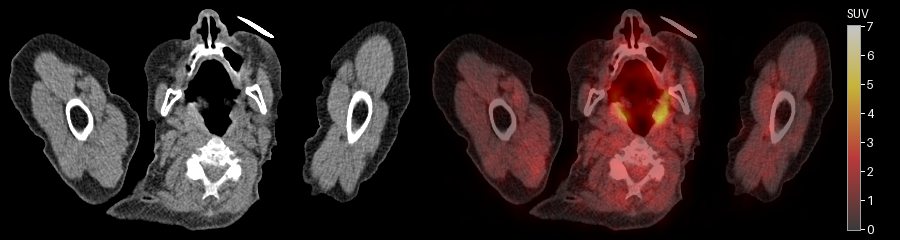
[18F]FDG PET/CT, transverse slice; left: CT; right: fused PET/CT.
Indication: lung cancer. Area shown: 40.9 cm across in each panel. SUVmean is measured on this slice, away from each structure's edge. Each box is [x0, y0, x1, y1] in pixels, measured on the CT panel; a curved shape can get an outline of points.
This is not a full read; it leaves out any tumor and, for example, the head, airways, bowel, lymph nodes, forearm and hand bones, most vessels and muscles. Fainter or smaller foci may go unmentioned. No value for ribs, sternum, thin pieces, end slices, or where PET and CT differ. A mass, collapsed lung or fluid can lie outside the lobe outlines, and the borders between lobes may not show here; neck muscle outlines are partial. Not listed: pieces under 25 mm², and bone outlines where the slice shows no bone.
Level of the middle cervical spine.
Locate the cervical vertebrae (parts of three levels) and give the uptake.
At [208, 136, 225, 148] and [192, 146, 239, 166] and outline 189,159 197,161 211,183 216,183 231,167 239,167 240,174 237,178 226,177 220,183 216,189 217,198 213,194 203,198 206,192 205,181 200,177 189,177; SUVmean 1.8.
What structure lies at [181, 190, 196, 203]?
Right deep back muscles (part).
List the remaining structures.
Left humerus: [346, 90, 371, 144]; SUVmean 0.7
Left deep back muscles (part): [220, 190, 230, 202]
Right humerus: [66, 98, 92, 141]; SUVmean 0.4
A focus of increased uptake lies at the level of the middle of the neck, left of the midline, in front of the spine, at [226, 86, 251, 128]; peak SUV 5.3 in this picture. There is a focus of increased uptake at the level of the middle of the neck, right of the midline, in front of the spine (peak SUV 4.0 in this picture), at [188, 90, 208, 125]. Focal uptake at the level of the middle of the neck, over 4 cm in front of the spine, at [221, 66, 232, 80]: peak SUV 2.8 in this picture.